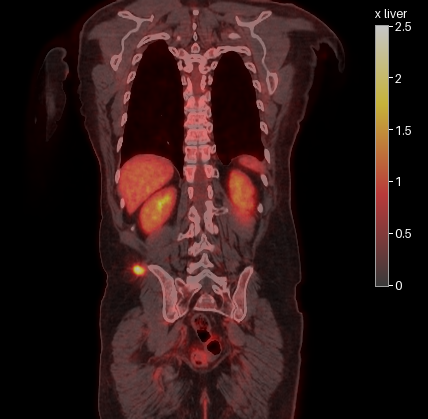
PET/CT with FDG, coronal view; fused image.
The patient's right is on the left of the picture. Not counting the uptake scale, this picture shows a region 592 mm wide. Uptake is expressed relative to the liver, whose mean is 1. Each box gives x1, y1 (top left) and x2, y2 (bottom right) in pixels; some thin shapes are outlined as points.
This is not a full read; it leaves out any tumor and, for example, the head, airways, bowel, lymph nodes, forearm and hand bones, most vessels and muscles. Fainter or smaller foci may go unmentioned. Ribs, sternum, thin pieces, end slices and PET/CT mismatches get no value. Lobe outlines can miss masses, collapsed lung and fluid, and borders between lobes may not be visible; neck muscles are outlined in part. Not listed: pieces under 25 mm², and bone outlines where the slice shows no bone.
The plane lies in the back part of the trunk.
The left kidney is at x1=228 y1=170 x2=254 y2=214, about 1.1 x liver. Right kidney x1=139 y1=188 x2=176 y2=235: about 1.2 x liver. The liver is at x1=119 y1=155 x2=173 y2=214, mean uptake on this slice 1.0 times the whole liver's mean. The lower lobe of the left lung is at x1=211 y1=51 x2=263 y2=165, about 0.2 x liver. Lower lobe of the right lung x1=120 y1=62 x2=183 y2=175: about 0.2 x liver. The upper lobe of the right lung is at x1=137 y1=41 x2=173 y2=74, about 0.2 x liver. Spleen x1=238 y1=157 x2=260 y2=172: about 0.8 x liver. The left paraspinal muscles are at x1=213 y1=223 x2=238 y2=270 and x1=197 y1=13 x2=215 y2=49, about 0.2 x liver. The right paraspinal muscles are at x1=173 y1=15 x2=192 y2=49 and x1=176 y1=256 x2=191 y2=267, about 0.3 x liver. Left gluteus maximus, x1=223 y1=299 x2=282 y2=418, about 0.2 x liver. The right gluteus maximus is at x1=113 y1=309 x2=178 y2=418, about 0.2 x liver. The left gluteus medius is at x1=247 y1=272 x2=260 y2=313, about 0.2 x liver. Right gluteus medius, x1=140 y1=271 x2=161 y2=333, about 0.2 x liver. The right psoas muscle is at x1=179 y1=188 x2=185 y2=219, about 0.2 x liver. Left iliac bone, x1=233 y1=267 x2=253 y2=321, about 0.4 x liver. The right iliac bone is at x1=147 y1=265 x2=178 y2=321, about 0.4 x liver. Sacrum x1=194 y1=283 x2=234 y2=317 and x1=175 y1=278 x2=201 y2=315: about 0.4 x liver. The left scapula is at outline 262,12 270,12 270,14 258,22 253,31 264,44 265,55 263,61 269,71 276,73 277,76 276,87 272,93 269,93 267,87 267,70 261,63 264,53 261,42 251,36 248,27 238,25 237,21 237,18 241,22 252,22, about 0.3 x liver. Right scapula, outline 124,10 137,18 142,19 146,16 149,18 152,16 153,18 151,21 144,20 141,22 139,25 143,28 141,33 130,33 129,37 123,42 120,61 115,71 110,63 111,57 120,52 122,38 136,27 136,23 133,20 121,17 119,13, about 0.3 x liver. Vertebrae (parts of 17 levels) x1=193 y1=10 x2=197 y2=15 and x1=193 y1=23 x2=196 y2=28 and x1=194 y1=32 x2=196 y2=40 and x1=191 y1=42 x2=199 y2=52 and x1=177 y1=48 x2=215 y2=63 and x1=184 y1=64 x2=192 y2=72 and x1=199 y1=64 x2=209 y2=72 and x1=200 y1=76 x2=205 y2=91 and x1=185 y1=78 x2=192 y2=96 and x1=185 y1=97 x2=206 y2=110 and x1=185 y1=111 x2=207 y2=126 and x1=185 y1=129 x2=208 y2=144 and x1=185 y1=145 x2=209 y2=162 and x1=204 y1=164 x2=212 y2=176 and x1=184 y1=166 x2=196 y2=182 and x1=208 y1=186 x2=213 y2=197 and x1=188 y1=188 x2=193 y2=198 and x1=204 y1=201 x2=226 y2=233 and x1=188 y1=207 x2=198 y2=233 and x1=178 y1=223 x2=193 y2=239 and x1=214 y1=226 x2=217 y2=233 and x1=192 y1=234 x2=213 y2=255 and x1=188 y1=246 x2=192 y2=254 and x1=190 y1=253 x2=213 y2=270 and x1=187 y1=268 x2=190 y2=271 and x1=190 y1=270 x2=225 y2=285: about 0.6 x liver. Right ribs at outline 163,32 164,34 168,35 166,39 164,37 155,37 154,39 147,40 140,46 138,46 139,41 142,38 148,37 149,35 162,34 and x1=169 y1=47 x2=177 y2=55 and x1=132 y1=54 x2=140 y2=63 and x1=178 y1=60 x2=182 y2=69 and x1=127 y1=72 x2=135 y2=83 and x1=181 y1=76 x2=185 y2=84 and x1=123 y1=91 x2=129 y2=103 and x1=184 y1=92 x2=186 y2=100 and x1=121 y1=113 x2=126 y2=125 and x1=117 y1=138 x2=121 y2=151 and x1=115 y1=170 x2=119 y2=182 and x1=120 y1=199 x2=124 y2=207. Left ribs: x1=229 y1=34 x2=240 y2=37 and x1=216 y1=47 x2=250 y2=55 and x1=210 y1=62 x2=216 y2=69 and x1=245 y1=62 x2=255 y2=72 and x1=207 y1=76 x2=212 y2=84 and x1=253 y1=81 x2=260 y2=91 and x1=205 y1=91 x2=210 y2=102 and x1=256 y1=101 x2=263 y2=110 and x1=206 y1=107 x2=210 y2=118 and x1=261 y1=122 x2=266 y2=134 and x1=207 y1=122 x2=212 y2=132 and x1=211 y1=145 x2=214 y2=153 and x1=265 y1=149 x2=269 y2=163 and x1=212 y1=168 x2=218 y2=176 and x1=262 y1=176 x2=266 y2=185 and x1=258 y1=205 x2=262 y2=211.
A focus of increased uptake lies in the right buttock or hip region, at x1=135 y1=267 x2=140 y2=271; up to 2.4 x liver.